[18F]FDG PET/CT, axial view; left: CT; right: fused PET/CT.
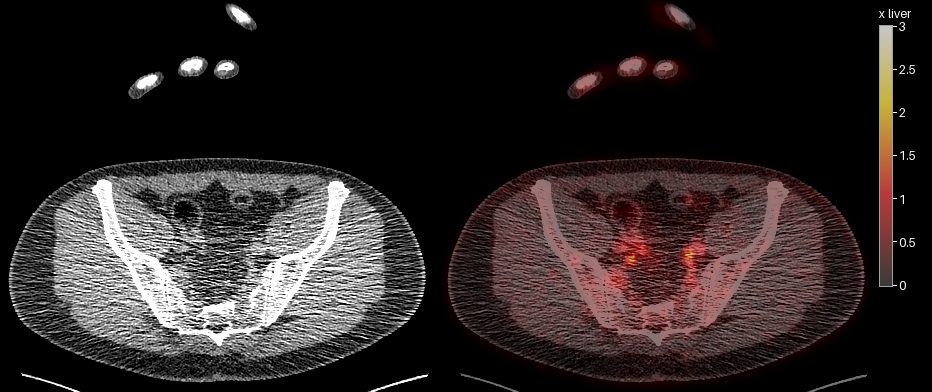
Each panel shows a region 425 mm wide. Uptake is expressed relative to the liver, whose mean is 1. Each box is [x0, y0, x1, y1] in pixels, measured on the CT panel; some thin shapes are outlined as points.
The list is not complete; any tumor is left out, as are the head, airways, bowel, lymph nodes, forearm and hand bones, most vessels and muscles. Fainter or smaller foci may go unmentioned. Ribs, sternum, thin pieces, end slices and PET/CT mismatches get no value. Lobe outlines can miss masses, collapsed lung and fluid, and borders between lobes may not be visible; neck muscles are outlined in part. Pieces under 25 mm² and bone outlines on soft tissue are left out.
Pelvis.
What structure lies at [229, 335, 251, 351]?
Left deep back muscles, mean uptake 0.2 times the liver's.
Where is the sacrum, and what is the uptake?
Outline 267,269 271,269 271,274 265,325 260,325 257,330 248,334 229,334 218,345 206,334 180,334 175,324 170,323 166,277 185,298 183,305 192,317 199,315 204,306 232,301 234,314 245,317 252,303 250,292 261,285; mean uptake 0.4 times the liver's.
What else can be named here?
Right ilium: outline 100,180 111,183 112,205 125,236 138,249 156,258 162,267 169,309 166,323 155,316 136,288 126,264 107,240 100,201 92,188; mean uptake 0.4 times the liver's
Right gluteus minimus: outline 86,197 94,198 103,234 115,256 125,266 125,274 113,268 93,248 83,217; mean uptake 0.2 times the liver's
Left iliac vein: [250, 241, 265, 254]
Right iliopsoas: [116, 194, 171, 254]; mean uptake 0.2 times the liver's
Right iliac artery: [172, 237, 179, 242]
Right iliac vein: [173, 243, 186, 251]
Left gluteus maximus: outline 372,287 376,287 373,299 362,316 348,327 285,350 272,353 264,350 264,338 273,332; mean uptake 0.2 times the liver's
Left gluteus minimus: [326, 200, 353, 259]; mean uptake 0.2 times the liver's
Right deep back muscles: [186, 335, 212, 351]; mean uptake 0.2 times the liver's
Left iliopsoas: [266, 187, 329, 253]; mean uptake 0.2 times the liver's
Right gluteus medius: [53, 203, 142, 308]; mean uptake 0.2 times the liver's
Left gluteus medius: [309, 204, 380, 303]; mean uptake 0.2 times the liver's
Left ilium: outline 332,181 340,181 348,189 348,196 340,206 333,242 309,267 279,316 267,325 267,297 273,263 283,255 300,251 317,236 329,213 327,186; mean uptake 0.4 times the liver's
Right gluteus maximus: [64, 291, 174, 353]; mean uptake 0.2 times the liver's